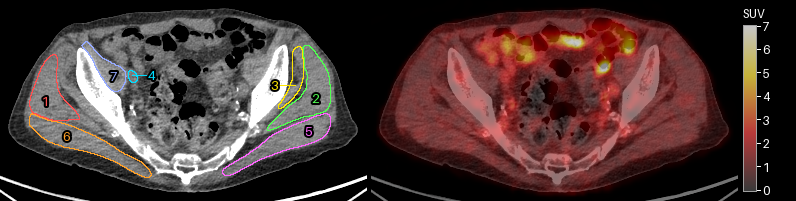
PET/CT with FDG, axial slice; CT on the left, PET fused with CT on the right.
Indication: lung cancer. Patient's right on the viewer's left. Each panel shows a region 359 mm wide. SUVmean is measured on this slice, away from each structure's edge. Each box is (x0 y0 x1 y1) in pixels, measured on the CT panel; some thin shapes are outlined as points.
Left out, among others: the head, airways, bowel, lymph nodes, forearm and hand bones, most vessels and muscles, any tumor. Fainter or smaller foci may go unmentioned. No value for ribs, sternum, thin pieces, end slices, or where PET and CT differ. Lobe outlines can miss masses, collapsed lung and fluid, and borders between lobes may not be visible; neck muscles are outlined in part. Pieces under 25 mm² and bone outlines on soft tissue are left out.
Pelvis.
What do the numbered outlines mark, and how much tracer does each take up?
1: right gluteus medius, SUVmean about 1.1
2: left gluteus medius, SUVmean about 1.2
3: left gluteus minimus, SUVmean about 1.2
4: right iliac vein
5: left gluteus maximus, SUVmean about 1.1
6: right gluteus maximus, SUVmean about 1.3
7: right iliopsoas, SUVmean about 1.1
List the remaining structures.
Left external iliac artery: (237 81 246 91)
Right external iliac artery: (116 55 126 64)
Left external iliac vein: (233 89 247 96)
Right gluteus minimus: outline 66,50 73,56 74,81 99,118 82,110 63,87 60,65; SUVmean about 1.2
Left iliopsoas: (241 34 283 84); SUVmean about 1.3
Left ilium: (248 45 287 128) and (231 135 245 156); SUVmean about 1.2
Right ilium: outline 79,48 91,57 102,81 118,96 123,119 140,145 137,151 115,133 115,128 80,89 76,75; SUVmean about 1.5
Sacrum: (145 147 230 183); SUVmean about 1.2
There is also increased uptake at (192 37 210 46) and (228 62 237 71) (brightest of these: peak over SUV 7, where the scale ends), outside the named organs.